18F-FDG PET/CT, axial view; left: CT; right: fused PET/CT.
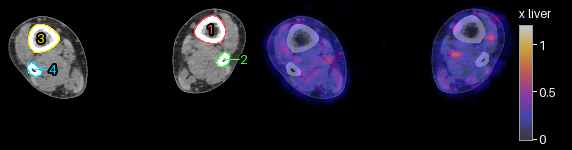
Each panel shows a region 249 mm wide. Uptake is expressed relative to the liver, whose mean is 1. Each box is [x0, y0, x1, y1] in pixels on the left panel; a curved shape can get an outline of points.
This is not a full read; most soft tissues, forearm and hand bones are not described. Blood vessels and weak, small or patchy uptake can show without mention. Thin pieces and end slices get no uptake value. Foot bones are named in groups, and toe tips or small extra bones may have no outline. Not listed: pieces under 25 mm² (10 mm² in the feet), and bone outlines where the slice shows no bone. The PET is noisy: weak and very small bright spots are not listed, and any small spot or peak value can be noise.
The slice passes through the lower legs.
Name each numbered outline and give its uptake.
1: left tibia, about 0.1 x liver
2: left fibula
3: right tibia, about 0.1 x liver
4: right fibula